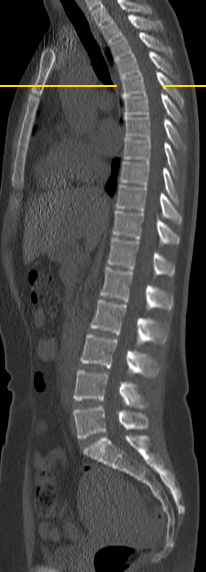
The yellow line on this side view shows where the following axial slice lies.
The line runs through the body of T5.
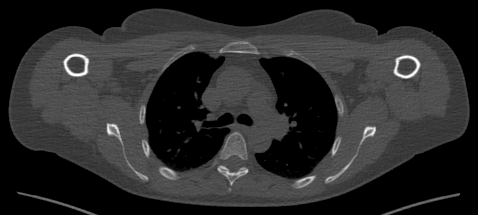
CT, axial slice, bone window.
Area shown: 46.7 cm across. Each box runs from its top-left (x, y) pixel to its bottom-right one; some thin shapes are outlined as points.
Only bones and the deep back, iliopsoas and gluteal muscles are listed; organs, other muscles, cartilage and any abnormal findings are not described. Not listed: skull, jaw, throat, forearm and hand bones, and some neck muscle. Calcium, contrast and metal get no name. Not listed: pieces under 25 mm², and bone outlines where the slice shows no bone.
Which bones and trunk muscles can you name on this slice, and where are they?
Labeled structures:
T5 vertebra: (221, 132) to (246, 159) and (218, 166) to (248, 185)
Left 2nd rib: (287, 50) to (314, 66)
Left 3rd rib: (335, 97) to (342, 116)
Left 4th rib: (332, 138) to (340, 156)
Left 5th rib: (292, 177) to (314, 188)
Right 2nd rib: (161, 46) to (193, 71)
Right 3rd rib: (140, 106) to (145, 123)
Right 4th rib: (143, 141) to (149, 157)
Right 5th rib: (160, 167) to (179, 179)
Sternum: (220, 41) to (258, 53)
Left humerus: (393, 54) to (420, 78)
Right humerus: (63, 53) to (89, 76)
Left scapula: outline (368, 125) (375, 126) (374, 134) (362, 142) (350, 165) (335, 179) (326, 182) (327, 177) (338, 172) (353, 157) (363, 131)
Right scapula: outline (107, 123) (117, 125) (128, 161) (147, 179) (142, 179) (128, 165) (120, 142) (107, 133)
Left deep back muscles: (235, 175) to (265, 193)
Right deep back muscles: (198, 174) to (226, 191)